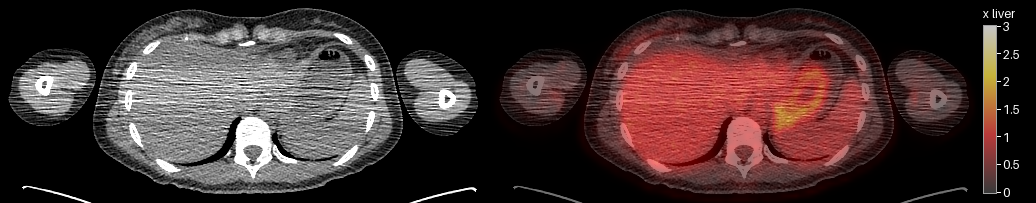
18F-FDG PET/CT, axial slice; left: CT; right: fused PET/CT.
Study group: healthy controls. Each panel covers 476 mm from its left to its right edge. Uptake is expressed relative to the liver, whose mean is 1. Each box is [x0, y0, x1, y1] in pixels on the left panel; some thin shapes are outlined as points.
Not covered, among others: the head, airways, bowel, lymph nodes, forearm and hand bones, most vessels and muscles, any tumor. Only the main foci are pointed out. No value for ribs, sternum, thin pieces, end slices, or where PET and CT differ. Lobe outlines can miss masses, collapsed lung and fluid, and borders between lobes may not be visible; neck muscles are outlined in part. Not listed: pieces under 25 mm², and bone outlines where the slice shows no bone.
Lower chest and upper abdomen.
Liver, [134, 42, 301, 160], mean uptake on this slice 1.0 times the whole liver's mean. The left lower lobe is at [273, 134, 292, 157]. Right lower lobe at outline 236,117 240,119 235,125 231,145 223,156 211,162 186,165 214,154 223,145 230,123. The spleen is at [284, 77, 369, 156], mean uptake 0.8 times the liver's. The stomach is at [282, 48, 351, 131], mean uptake 1.0 times the liver's. Aorta [259, 103, 278, 120]: mean uptake 0.9 times the liver's. Left deep back muscles, [258, 164, 308, 182], mean uptake 0.3 times the liver's. The right deep back muscles are at [202, 163, 248, 180], mean uptake 0.3 times the liver's. The left humerus is at [438, 89, 455, 108], mean uptake 0.2 times the liver's. Right humerus, [35, 75, 53, 95], mean uptake 0.2 times the liver's. Vertebrae (parts of two levels): [235, 118, 271, 160] and [235, 160, 267, 177]. Right ribs at [145, 41, 159, 52] and [128, 63, 136, 78] and [125, 90, 131, 109] and [129, 123, 140, 145] and [157, 160, 177, 171]. Left ribs: [335, 33, 350, 43] and [365, 55, 374, 69] and [371, 83, 378, 100] and [366, 112, 373, 131] and [334, 146, 356, 165] and [271, 146, 296, 162].